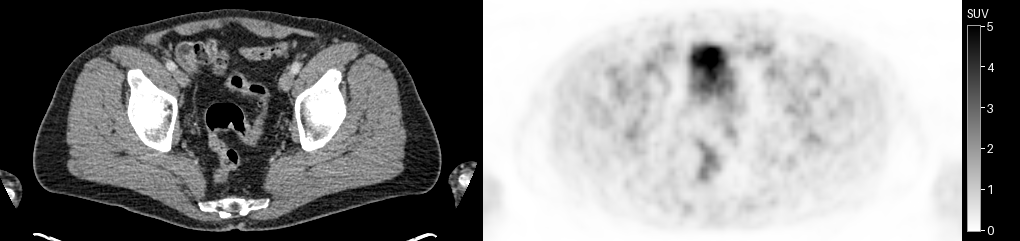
FDG PET/CT, transverse slice; left: CT; right: PET, darker meaning more uptake.
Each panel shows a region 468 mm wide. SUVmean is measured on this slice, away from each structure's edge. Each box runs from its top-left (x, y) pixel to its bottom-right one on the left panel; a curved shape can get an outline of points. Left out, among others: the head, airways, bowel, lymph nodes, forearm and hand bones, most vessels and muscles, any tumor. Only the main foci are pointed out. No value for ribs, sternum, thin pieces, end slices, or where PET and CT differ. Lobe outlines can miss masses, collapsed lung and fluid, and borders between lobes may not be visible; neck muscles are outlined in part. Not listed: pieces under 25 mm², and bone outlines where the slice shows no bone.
Pelvic level.
Structures:
Left external iliac or femoral artery: (291, 61) to (300, 73)
Right external iliac or femoral artery: (166, 60) to (176, 71)
Left external iliac vein: (278, 71) to (293, 90)
Right external iliac vein: (174, 69) to (188, 86)
Left gluteus maximus: outline (397, 138) (402, 141) (402, 157) (399, 168) (390, 176) (328, 191) (285, 213) (272, 210) (272, 203) (286, 189) (320, 164) (342, 160); SUVmean 0.5
Right gluteus maximus: outline (74, 140) (173, 175) (187, 192) (196, 213) (183, 213) (170, 203) (120, 183) (83, 176) (72, 165); SUVmean 0.5
Left gluteus medius: (337, 69) to (400, 153); SUVmean 0.6
Right gluteus medius: (71, 72) to (116, 150); SUVmean 0.7
Left gluteus minimus: (332, 67) to (364, 145); SUVmean 0.8
Right gluteus minimus: (103, 71) to (139, 142); SUVmean 1.0
Left iliopsoas: (294, 44) to (348, 91); SUVmean 0.9
Right iliopsoas: (121, 51) to (174, 91); SUVmean 1.0
Left ilium and acetabulum: (295, 69) to (345, 150); SUVmean 1.0
Right ilium and acetabulum: (127, 69) to (177, 151); SUVmean 1.1
Sacrum: (198, 198) to (268, 217); SUVmean 0.7
Further areas of uptake in the abdomen or pelvis: (210, 47) to (239, 79); peak above SUV 5, the top of the scale.